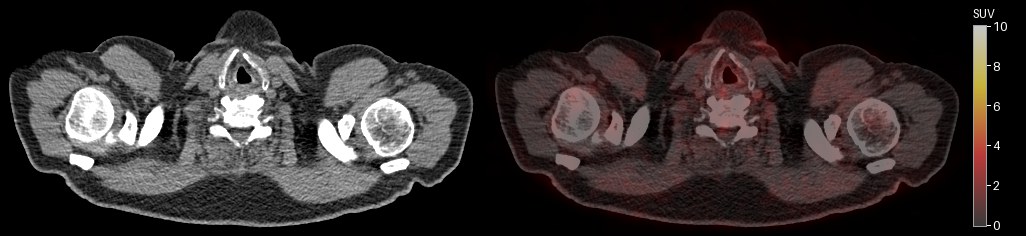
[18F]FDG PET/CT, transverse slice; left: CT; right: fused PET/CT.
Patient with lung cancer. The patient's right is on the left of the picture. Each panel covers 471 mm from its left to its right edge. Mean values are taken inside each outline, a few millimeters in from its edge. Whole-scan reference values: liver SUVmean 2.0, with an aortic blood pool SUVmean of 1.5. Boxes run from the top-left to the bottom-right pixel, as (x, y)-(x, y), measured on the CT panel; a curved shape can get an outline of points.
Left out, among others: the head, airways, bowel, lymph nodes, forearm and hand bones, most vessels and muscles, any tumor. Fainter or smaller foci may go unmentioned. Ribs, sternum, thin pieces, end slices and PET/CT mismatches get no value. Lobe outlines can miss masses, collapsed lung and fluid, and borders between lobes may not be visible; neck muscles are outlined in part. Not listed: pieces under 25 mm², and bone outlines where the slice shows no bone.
Level of the lower cervical spine.
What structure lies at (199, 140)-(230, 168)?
Right deep back muscles (part), SUVmean 0.6.
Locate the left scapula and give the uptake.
At (381, 158)-(408, 172) and (339, 116)-(353, 143); SUVmean 0.5.
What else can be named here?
Left deep back muscles (part): (247, 140)-(275, 168); SUVmean 0.5
Right clavicle: (134, 106)-(162, 147); SUVmean 0.4
Left humerus: (361, 99)-(413, 156); SUVmean 0.6
Left clavicle: (319, 120)-(357, 161); SUVmean 0.5
Right scapula: (98, 111)-(138, 147) and (70, 154)-(93, 169); SUVmean 0.7
Right humerus: (65, 88)-(113, 143); SUVmean 0.5
Cervical vertebrae (parts of three levels): (233, 96)-(257, 105) and (221, 97)-(270, 141) and (208, 114)-(218, 121) and (262, 117)-(272, 122) and (210, 125)-(229, 136); SUVmean 1.0